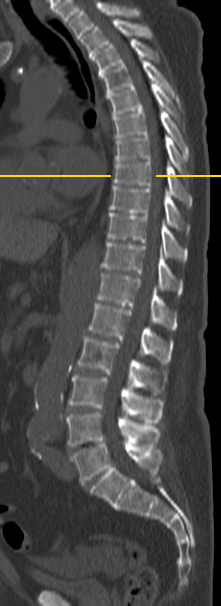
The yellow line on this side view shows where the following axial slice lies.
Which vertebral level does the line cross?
The line runs through the body of T8.
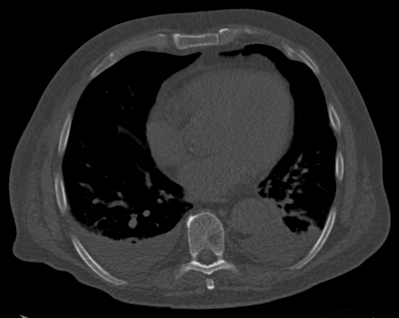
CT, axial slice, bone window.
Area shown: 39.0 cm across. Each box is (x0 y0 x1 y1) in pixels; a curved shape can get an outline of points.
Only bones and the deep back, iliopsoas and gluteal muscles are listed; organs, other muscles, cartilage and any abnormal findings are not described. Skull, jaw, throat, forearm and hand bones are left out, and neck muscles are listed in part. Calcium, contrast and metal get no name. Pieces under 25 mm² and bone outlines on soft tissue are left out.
Structures:
- Part of T7: (206 279 213 289)
- T8 vertebra: (176 213 238 278)
- Left 5th rib: (287 47 318 73)
- Left 6th rib: (328 105 339 132)
- Left 7th rib: (336 153 342 179)
- Left 8th rib: outline 333,210 335,216 324,243 309,261 302,266 290,269 302,261 313,249
- Right 5th rib: (89 53 116 78)
- Right 6th rib: (59 116 70 155)
- Right 7th rib: (56 177 65 213)
- Right 8th rib: outline 74,237 106,273 127,283 116,284 105,280 91,269 77,252
- Sternum: (175 32 219 48)
- Left deep back muscles: (216 273 261 289)
- Right deep back muscles: (156 273 204 290)